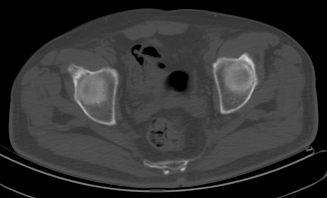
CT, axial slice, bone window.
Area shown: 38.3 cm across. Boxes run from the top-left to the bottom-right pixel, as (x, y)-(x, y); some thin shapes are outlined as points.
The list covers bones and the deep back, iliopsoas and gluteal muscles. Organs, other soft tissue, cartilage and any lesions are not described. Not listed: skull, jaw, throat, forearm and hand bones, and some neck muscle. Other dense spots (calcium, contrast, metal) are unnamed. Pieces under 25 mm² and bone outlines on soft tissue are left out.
Pelvic level.
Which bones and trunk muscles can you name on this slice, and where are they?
Labeled structures:
Left ilium and acetabulum: (213, 53)-(257, 113)
Right ilium and acetabulum: (68, 64)-(117, 125)
Coccyx or lowest sacrum: (144, 160)-(189, 173)
Left gluteus maximus: (200, 116)-(299, 167)
Right gluteus maximus: (38, 131)-(144, 174)
Left gluteus medius: (260, 66)-(300, 119)
Right gluteus medius: (22, 83)-(60, 130)
Left gluteus minimus: outline (275, 60) (282, 64) (282, 70) (274, 88) (258, 107) (247, 111) (248, 104)
Right gluteus minimus: outline (49, 76) (56, 78) (62, 93) (81, 110) (84, 118) (72, 116) (54, 104) (46, 86)
Left iliopsoas: (219, 33)-(267, 56)
Right iliopsoas: (55, 49)-(105, 69)